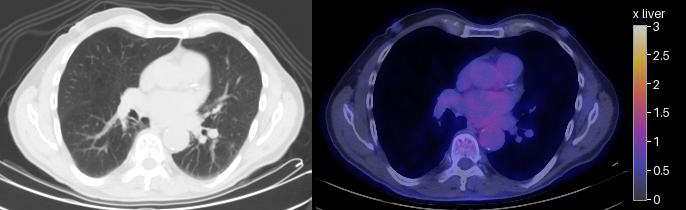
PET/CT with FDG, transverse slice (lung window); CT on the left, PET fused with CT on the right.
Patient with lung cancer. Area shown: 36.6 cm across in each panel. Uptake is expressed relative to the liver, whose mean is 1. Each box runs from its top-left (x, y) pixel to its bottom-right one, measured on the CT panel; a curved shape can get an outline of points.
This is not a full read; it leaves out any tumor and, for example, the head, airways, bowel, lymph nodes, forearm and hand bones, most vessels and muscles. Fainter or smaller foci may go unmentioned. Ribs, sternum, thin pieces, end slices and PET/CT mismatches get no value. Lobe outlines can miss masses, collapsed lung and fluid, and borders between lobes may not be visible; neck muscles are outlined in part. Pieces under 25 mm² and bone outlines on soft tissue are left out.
Thoracic level.
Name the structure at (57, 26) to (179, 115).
Right upper lobe, mean uptake 0.1 times the liver's.
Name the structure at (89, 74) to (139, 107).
Right middle lobe.
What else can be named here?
Left ribs: (243, 42) to (257, 56) and (262, 74) to (267, 87) and (259, 96) to (265, 111) and (248, 121) to (256, 140) and (204, 157) to (240, 187)
Left atrium: (148, 93) to (191, 119); mean uptake 0.8 times the liver's
Left deep back muscles: (151, 178) to (186, 192); mean uptake 0.4 times the liver's
Right ribs: (62, 46) to (74, 63) and (53, 73) to (59, 85) and (50, 94) to (56, 109) and (54, 120) to (61, 143) and (72, 167) to (102, 185)
Right scapula: (27, 105) to (56, 148)
Aorta: (163, 126) to (188, 151) and (154, 64) to (180, 87); mean uptake 0.8 times the liver's
Left upper lobe: (181, 32) to (262, 125); mean uptake 0.2 times the liver's
Right lower lobe: (59, 103) to (149, 177); mean uptake 0.2 times the liver's
Vertebrae (parts of two levels): (122, 134) to (167, 181) and (145, 177) to (149, 189); mean uptake 0.8 times the liver's
Left lower lobe: (172, 121) to (250, 179); mean uptake 0.2 times the liver's
Pulmonary artery: (125, 103) to (133, 108)
Right deep back muscles: (113, 177) to (143, 191)
Left scapula: (258, 104) to (282, 143)
Sternum: (147, 26) to (185, 37)
Junction of the right ventricular outflow tract and the main pulmonary artery: (180, 53) to (204, 81)
Right atrium: (144, 69) to (151, 79)